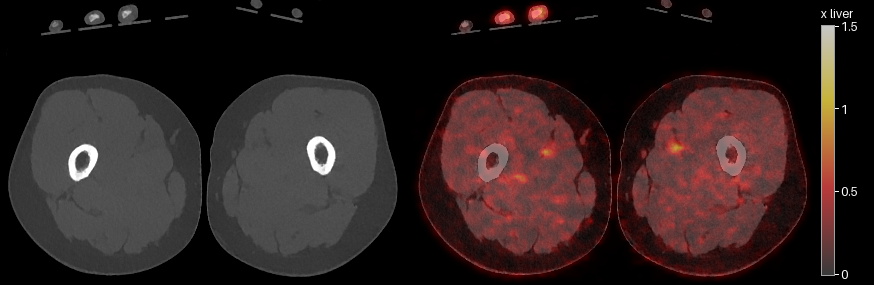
[18F]FDG PET/CT, axial view (bone window); left: CT; right: fused PET/CT.
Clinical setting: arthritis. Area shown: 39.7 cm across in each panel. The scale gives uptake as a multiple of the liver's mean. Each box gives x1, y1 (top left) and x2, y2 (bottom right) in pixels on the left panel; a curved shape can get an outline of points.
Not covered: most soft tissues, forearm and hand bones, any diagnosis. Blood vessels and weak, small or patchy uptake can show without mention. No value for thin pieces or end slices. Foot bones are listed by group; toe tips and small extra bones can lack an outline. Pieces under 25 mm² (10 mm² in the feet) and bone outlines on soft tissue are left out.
Thigh level.
On this slice:
- Left femur: x1=306 y1=134 x2=336 y2=174; about 0.2 x liver
- Right femur: x1=67 y1=141 x2=98 y2=180; about 0.2 x liver